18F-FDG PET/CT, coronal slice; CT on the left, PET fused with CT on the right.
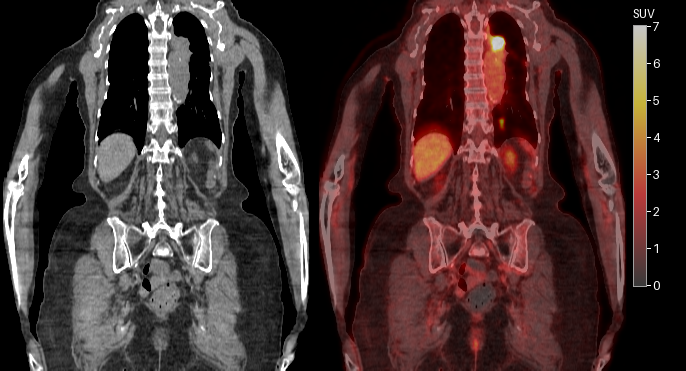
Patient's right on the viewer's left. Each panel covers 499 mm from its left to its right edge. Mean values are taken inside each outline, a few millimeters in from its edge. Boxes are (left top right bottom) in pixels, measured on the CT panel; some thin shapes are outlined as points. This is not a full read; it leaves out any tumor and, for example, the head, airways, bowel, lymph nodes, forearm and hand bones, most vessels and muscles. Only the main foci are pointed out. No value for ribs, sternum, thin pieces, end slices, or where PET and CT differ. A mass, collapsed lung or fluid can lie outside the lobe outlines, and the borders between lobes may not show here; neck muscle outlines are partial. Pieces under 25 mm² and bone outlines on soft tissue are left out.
The plane lies in the back part of the trunk.
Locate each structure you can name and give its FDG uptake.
The left kidney is at (193 155 196 161). Liver, (97 134 135 182), SUVmean 3.4. Left lower lobe, (176 55 220 147), SUVmean 1.0. The right lower lobe is at (97 37 147 150), SUVmean 0.8. The left upper lobe is at (172 12 209 61), SUVmean 0.7. Right upper lobe, (110 14 146 54), SUVmean 0.5. Spleen: (205 142 212 148). Aorta (168 39 189 101): SUVmean 2.9 outside the focus. Left deep back muscles (163 162 199 221) and (161 0 173 13): SUVmean 1.0. The right deep back muscles are at (127 165 155 222) and (141 0 154 13), SUVmean 1.0. Left gluteus maximus, (191 253 241 370), SUVmean 0.8. Right gluteus maximus, (72 255 130 368), SUVmean 0.8. Left gluteus medius, (212 227 228 265), SUVmean 0.8. The right gluteus medius is at (90 222 112 273), SUVmean 0.8. Left ilium, (194 218 217 272), SUVmean 1.6. Right ilium, (107 216 129 272), SUVmean 1.4. The sacrum is at (124 227 154 265) and (169 227 199 265) and (152 243 171 256), SUVmean 1.0. The left humerus is at (276 134 299 189), SUVmean 0.5. The right humerus is at (10 155 27 194), SUVmean 0.6. The left scapula is at outline 218,2 221,2 222,6 213,12 212,17 214,20 208,15 206,11 202,10 201,8 193,8 191,4 199,5 204,9 214,9 and (217 21 223 50). Right scapula at (94 26 104 57) and (107 9 115 24) and (119 7 121 11). The vertebrae (parts of 16 levels) are at (156 2 159 10) and (172 5 176 13) and (139 7 142 13) and (148 11 167 18) and (149 18 157 36) and (160 18 167 36) and (148 35 167 50) and (149 51 166 62) and (148 63 167 76) and (148 77 169 90) and (149 91 171 106) and (149 107 171 120) and (151 123 159 133) and (165 123 171 133) and (147 139 174 163) and (146 156 150 161) and (171 158 173 161) and (157 165 161 178) and (156 179 162 192) and (157 193 163 206) and (158 206 162 217) and (147 218 176 231), SUVmean 1.8. Right ribs: (145 21 149 27) and (110 26 114 34) and (148 33 149 38) and (106 46 109 54) and (105 62 107 68) and (106 77 107 85) and (104 93 106 99) and (97 111 99 117) and (147 123 149 129) and (95 134 97 140) and (141 146 146 154) and (94 156 95 166). Left ribs at (168 18 171 25) and (201 21 206 27) and (207 39 211 45) and (210 56 212 61) and (210 74 211 82) and (209 91 212 101) and (217 113 220 119) and (174 125 176 131) and (222 134 223 141) and (175 148 181 155) and (219 158 221 164).
There is a focus of increased uptake at the edge of the aorta (peak above SUV 7, the top of the scale), at (174 35 187 50).